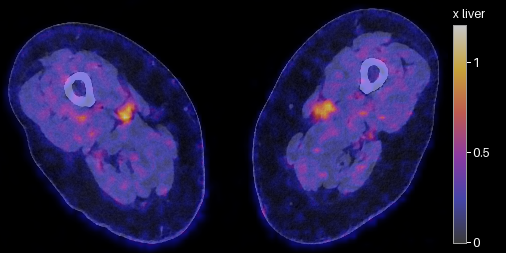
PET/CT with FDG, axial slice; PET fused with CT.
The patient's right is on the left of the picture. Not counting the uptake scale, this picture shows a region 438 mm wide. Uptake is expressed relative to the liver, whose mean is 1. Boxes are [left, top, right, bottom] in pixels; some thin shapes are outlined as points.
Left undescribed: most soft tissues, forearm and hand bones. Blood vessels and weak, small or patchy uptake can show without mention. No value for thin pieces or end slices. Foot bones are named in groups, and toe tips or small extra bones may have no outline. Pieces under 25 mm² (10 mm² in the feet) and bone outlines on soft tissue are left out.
The slice passes through the thighs.
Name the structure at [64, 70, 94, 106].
Right femur, mean uptake 0.2 times the liver's.
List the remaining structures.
Left femur: [360, 56, 389, 92]; mean uptake 0.3 times the liver's